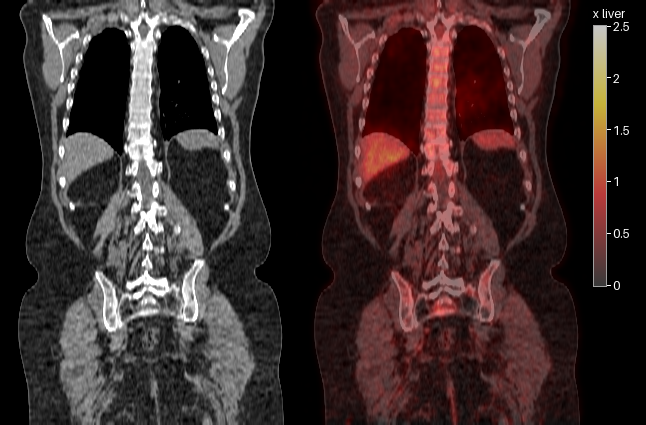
[18F]FDG PET/CT, coronal slice; CT on the left, PET fused with CT on the right.
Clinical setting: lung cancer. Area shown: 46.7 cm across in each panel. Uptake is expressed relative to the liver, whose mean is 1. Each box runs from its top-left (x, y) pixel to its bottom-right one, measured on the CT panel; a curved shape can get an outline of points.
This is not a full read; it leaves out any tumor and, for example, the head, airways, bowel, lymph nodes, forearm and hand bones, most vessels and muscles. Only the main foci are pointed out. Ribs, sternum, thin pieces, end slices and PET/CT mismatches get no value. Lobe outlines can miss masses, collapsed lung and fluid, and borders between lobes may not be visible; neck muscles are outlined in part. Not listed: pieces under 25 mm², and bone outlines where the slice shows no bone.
The plane lies in the back part of the trunk.
[{"structure": "liver", "location": "(64, 131) to (112, 183)", "uptake": "here 1.0 times the whole liver's mean"}, {"structure": "lower lobe of the left lung", "location": "(158, 59) to (216, 140)", "uptake": "about 0.4 x liver"}, {"structure": "lower lobe of the right lung", "location": "(67, 56) to (129, 152)", "uptake": "about 0.3 x liver"}, {"structure": "upper lobe of the left lung", "location": "(158, 28) to (203, 68)", "uptake": "about 0.3 x liver"}, {"structure": "upper lobe of the right lung", "location": "(84, 28) to (129, 61)", "uptake": "about 0.3 x liver"}, {"structure": "spleen", "location": "(176, 131) to (217, 149)", "uptake": "about 0.7 x liver"}, {"structure": "left paraspinal muscles", "location": "(154, 237) to (178, 268) and (147, 0) to (167, 15)", "uptake": "about 0.4 x liver"}, {"structure": "right paraspinal muscles", "location": "(113, 219) to (140, 283) and (119, 0) to (139, 18)", "uptake": "about 0.3 x liver"}, {"structure": "left gluteus maximus", "location": "(203, 291) to (252, 424)", "uptake": "about 0.3 x liver"}, {"structure": "right gluteus maximus", "location": "(61, 300) to (111, 424)", "uptake": "about 0.3 x liver"}, {"structure": "left gluteus medius", "location": "(196, 269) to (210, 311)", "uptake": "about 0.2 x liver"}, {"structure": "right gluteus medius", "location": "(88, 281) to (102, 315)", "uptake": "about 0.3 x liver"}, {"structure": "left iliac bone", "location": "(182, 259) to (202, 321)", "uptake": "about 0.4 x liver"}, {"structure": "right iliac bone", "location": "(96, 272) to (118, 330)", "uptake": "about 0.5 x liver"}, {"structure": "sacrum", "location": "(117, 284) to (182, 327)", "uptake": "about 0.3 x liver"}, {"structure": "left scapula", "location": "outline (240, 9) (248, 9) (249, 12) (253, 12) (253, 18) (248, 22) (238, 40) (235, 40) (228, 50) (226, 59) (227, 83) (224, 93) (222, 93) (222, 87) (226, 83) (225, 59) (227, 47) (223, 43) (217, 43) (214, 37) (219, 37) (220, 41) (230, 40) (240, 21)", "uptake": "about 0.2 x liver"}, {"structure": "right scapula", "location": "outline (43, 16) (46, 16) (46, 18) (47, 19) (49, 19) (50, 24) (52, 28) (52, 33) (53, 34) (53, 36) (54, 37) (56, 37) (56, 40) (57, 41) (59, 41) (59, 43) (60, 44) (62, 44) (63, 43) (63, 41) (66, 41) (67, 40) (67, 37) (71, 37) (72, 36) (72, 34) (75, 34) (76, 33) (76, 31) (77, 31) (77, 33) (78, 34) (78, 36) (75, 36) (74, 37) (74, 40) (70, 40) (69, 41) (69, 43) (67, 43) (66, 44) (66, 46) (64, 46) (63, 47) (63, 49) (62, 50) (62, 58) (63, 59) (63, 80) (61, 80) (61, 75) (62, 74) (62, 69) (63, 68) (63, 66) (62, 65) (62, 59) (61, 58) (60, 53) (59, 52) (59, 47) (58, 46) (56, 46) (55, 41) (53, 40) (53, 37) (52, 36) (50, 36) (50, 34) (48, 33) (47, 28) (45, 27) (45, 22) (44, 21)"}, {"structure": "vertebrae (parts of 17 levels)", "location": "(141, 0) to (144, 5) and (139, 12) to (148, 18) and (121, 12) to (127, 21) and (146, 12) to (164, 24) and (130, 19) to (140, 27) and (133, 28) to (153, 46) and (133, 47) to (152, 61) and (132, 62) to (150, 77) and (132, 78) to (150, 90) and (130, 91) to (150, 105) and (129, 106) to (150, 124) and (127, 125) to (150, 140) and (128, 141) to (153, 158) and (146, 159) to (157, 177) and (132, 162) to (137, 174) and (127, 181) to (140, 208) and (152, 181) to (158, 196) and (137, 200) to (166, 233) and (131, 203) to (137, 211) and (159, 222) to (162, 230) and (134, 228) to (136, 233) and (174, 228) to (179, 233) and (143, 234) to (152, 249) and (161, 247) to (163, 252) and (142, 253) to (151, 268) and (129, 272) to (164, 286)", "uptake": "about 0.8 x liver"}, {"structure": "right ribs", "location": "(126, 31) to (131, 33) and (83, 37) to (88, 43) and (131, 44) to (134, 52) and (76, 56) to (80, 61) and (72, 69) to (76, 77) and (68, 84) to (72, 93) and (67, 100) to (71, 108) and (63, 119) to (67, 130) and (59, 147) to (63, 158) and (127, 169) to (130, 174) and (60, 178) to (63, 186) and (70, 203) to (73, 208)"}, {"structure": "left ribs", "location": "(165, 19) to (194, 30) and (155, 31) to (159, 36) and (202, 47) to (208, 58) and (208, 69) to (213, 74) and (211, 81) to (216, 90) and (213, 94) to (218, 102) and (214, 109) to (220, 121) and (219, 128) to (224, 140) and (225, 150) to (229, 161) and (158, 162) to (161, 171) and (230, 181) to (235, 190) and (225, 203) to (227, 208)"}]